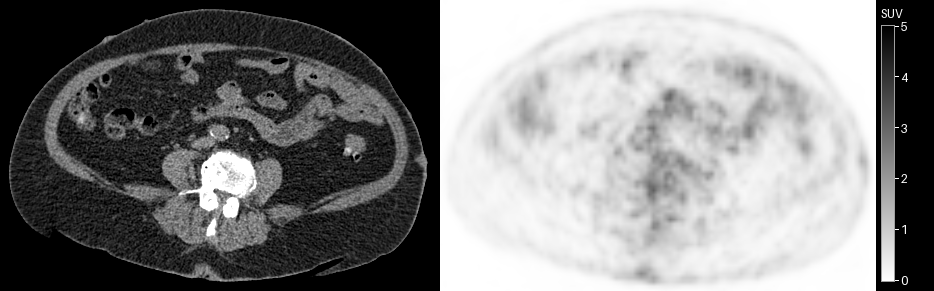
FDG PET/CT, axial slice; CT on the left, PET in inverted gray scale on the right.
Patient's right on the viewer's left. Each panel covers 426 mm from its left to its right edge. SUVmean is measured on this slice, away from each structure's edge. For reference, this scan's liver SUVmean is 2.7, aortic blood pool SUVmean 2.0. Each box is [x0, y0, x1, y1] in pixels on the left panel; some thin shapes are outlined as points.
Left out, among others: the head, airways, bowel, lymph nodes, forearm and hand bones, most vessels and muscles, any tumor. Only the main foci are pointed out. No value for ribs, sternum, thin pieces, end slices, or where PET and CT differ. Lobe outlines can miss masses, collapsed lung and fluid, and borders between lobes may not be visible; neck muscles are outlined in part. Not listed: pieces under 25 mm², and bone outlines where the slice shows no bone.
Abdomen.
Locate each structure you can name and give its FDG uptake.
The aorta is at [215, 125, 228, 140]. Right common iliac artery at [209, 127, 216, 133]. Inferior vena cava: [200, 138, 213, 146]. The left deep back muscles are at [219, 213, 267, 249], SUVmean 0.8. Right deep back muscles [155, 199, 207, 241]: SUVmean 0.8. Left psoas, [255, 159, 279, 201], SUVmean 1.2. Right psoas, [165, 148, 194, 186], SUVmean 0.9. Vertebrae (parts of two levels) [180, 153, 252, 207] and [228, 196, 238, 217] and [206, 199, 216, 210] and [223, 205, 231, 217] and [208, 221, 214, 234]: SUVmean 2.0.